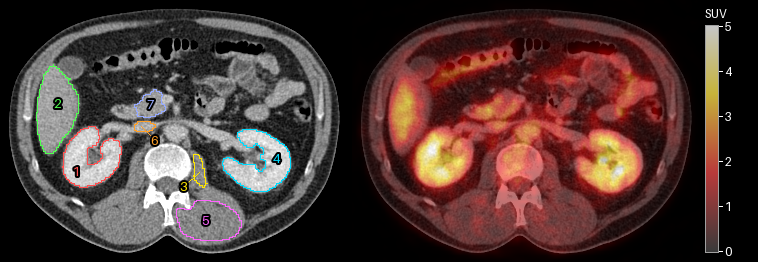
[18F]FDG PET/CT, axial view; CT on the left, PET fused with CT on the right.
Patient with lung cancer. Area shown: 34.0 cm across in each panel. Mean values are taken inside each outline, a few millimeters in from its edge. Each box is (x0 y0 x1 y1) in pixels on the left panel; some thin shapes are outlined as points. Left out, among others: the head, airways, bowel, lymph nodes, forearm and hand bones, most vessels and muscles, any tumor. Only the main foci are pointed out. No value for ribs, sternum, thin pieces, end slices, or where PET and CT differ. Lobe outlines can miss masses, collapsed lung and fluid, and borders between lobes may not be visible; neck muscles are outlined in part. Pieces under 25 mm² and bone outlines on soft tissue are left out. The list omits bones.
Abdominal level.
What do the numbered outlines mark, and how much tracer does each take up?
1: right kidney, SUVmean 3.4
2: liver, SUVmean 2.4
3: left psoas
4: left kidney, SUVmean 3.0
5: left deep back muscles, SUVmean 0.8
6: inferior vena cava
7: pancreas, SUVmean 1.9
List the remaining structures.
Gallbladder: (59 57 81 77); SUVmean 0.8
Aorta: (165 124 185 140); SUVmean 2.5
Right deep back muscles: (91 201 161 240); SUVmean 0.8
Right psoas: (130 152 141 187); SUVmean 0.7
On PET there is increased uptake at (263 167 269 174), in or next to the left kidney (peak above SUV 5, the top of the scale). Increased uptake in or close to the right kidney lies at (76 146 82 154); peak above SUV 5, the top of the scale.